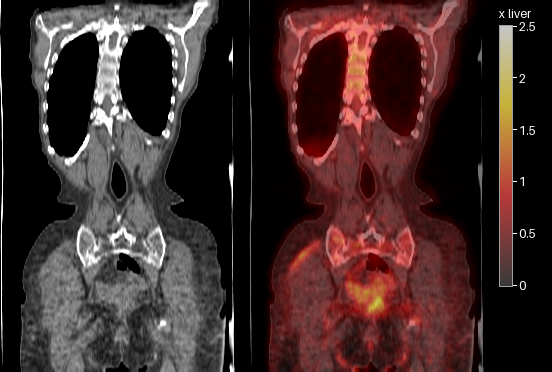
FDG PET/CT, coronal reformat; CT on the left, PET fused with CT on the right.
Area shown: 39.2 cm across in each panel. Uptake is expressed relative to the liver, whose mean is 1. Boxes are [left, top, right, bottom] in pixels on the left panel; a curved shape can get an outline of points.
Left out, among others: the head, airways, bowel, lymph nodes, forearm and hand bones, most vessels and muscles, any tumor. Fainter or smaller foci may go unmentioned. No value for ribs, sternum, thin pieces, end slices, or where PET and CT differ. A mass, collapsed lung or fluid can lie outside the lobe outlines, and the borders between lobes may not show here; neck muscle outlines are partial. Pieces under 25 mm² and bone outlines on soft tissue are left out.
The plane lies in the back part of the trunk.
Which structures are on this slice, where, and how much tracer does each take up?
Left lower lobe [120, 41, 172, 133]: mean uptake 0.2 times the liver's. Right lower lobe [48, 34, 98, 155]: mean uptake 0.2 times the liver's. The left upper lobe is at [130, 28, 170, 68], mean uptake 0.2 times the liver's. The left deep back muscles are at [114, 122, 156, 177] and [124, 197, 153, 237] and [120, 9, 136, 24], mean uptake 0.4 times the liver's. The right deep back muscles are at [71, 128, 116, 237] and [97, 13, 113, 24], mean uptake 0.4 times the liver's. The left gluteus maximus is at [156, 238, 200, 371], mean uptake 0.4 times the liver's. The right gluteus maximus is at [40, 241, 90, 368], mean uptake 0.4 times the liver's. The left ilium is at [148, 228, 164, 265], mean uptake 0.8 times the liver's. The left ischium is at [159, 319, 165, 327]. Right ilium [77, 225, 94, 265]: mean uptake 0.9 times the liver's. Sacrum, [91, 228, 150, 262], mean uptake 0.8 times the liver's. Left scapula, outline 196,3 206,3 206,5 196,19 195,24 192,24 183,34 183,43 187,50 187,62 183,87 182,90 179,90 178,84 181,83 185,74 186,53 180,34 176,33 175,30 170,30 170,25 167,22 170,22 173,28 184,28 193,15, mean uptake 0.4 times the liver's. Right scapula at outline 38,16 40,16 42,24 48,31 52,31 53,28 60,28 61,25 66,25 67,22 72,22 68,30 57,30 53,34 47,68 45,68 45,59 50,49 50,41 47,34 38,27. Vertebrae (parts of 9 levels), [115, 3, 117, 8] and [114, 16, 117, 24] and [98, 22, 133, 33] and [102, 31, 121, 52] and [99, 50, 117, 65] and [97, 66, 117, 80] and [97, 81, 115, 96] and [111, 94, 116, 102] and [98, 97, 103, 102] and [116, 106, 117, 112] and [110, 106, 115, 115] and [94, 109, 112, 133] and [116, 116, 126, 121], mean uptake 1.2 times the liver's. Right ribs at [79, 22, 96, 33] and [97, 31, 102, 40] and [61, 34, 76, 46] and [99, 44, 100, 52] and [52, 53, 56, 65] and [47, 69, 52, 77] and [45, 84, 48, 90] and [94, 94, 96, 102] and [43, 103, 47, 112] and [91, 109, 95, 118] and [43, 125, 47, 133] and outline 86,134 88,134 88,140 84,149 80,150 74,159 74,162 71,162 70,165 66,165 65,159 68,159 69,156 74,156 75,153 78,152 82,146 83,141 85,140 and [48, 144, 53, 152]. Left ribs: [134, 25, 142, 30] and [166, 34, 173, 43] and [122, 38, 127, 43] and [118, 47, 121, 58] and [172, 50, 177, 55] and [173, 63, 176, 68] and [173, 78, 175, 87] and [117, 91, 120, 102] and [171, 97, 174, 105] and [123, 109, 130, 118] and [168, 113, 173, 121] and [162, 128, 169, 137].